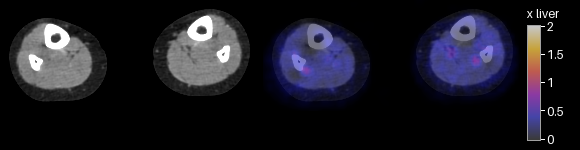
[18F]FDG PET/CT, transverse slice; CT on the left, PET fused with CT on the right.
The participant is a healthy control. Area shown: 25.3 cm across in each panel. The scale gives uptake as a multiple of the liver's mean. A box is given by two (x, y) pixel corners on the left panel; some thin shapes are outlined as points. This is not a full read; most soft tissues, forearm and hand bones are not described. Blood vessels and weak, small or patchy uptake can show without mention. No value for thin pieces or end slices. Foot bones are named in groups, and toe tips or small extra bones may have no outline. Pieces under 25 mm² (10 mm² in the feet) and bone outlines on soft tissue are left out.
The slice passes through the lower legs.
Left fibula: (217, 46)-(229, 62). The right fibula is at (29, 54)-(41, 70). Left tibia, (188, 16)-(212, 41), about 0.1 x liver. Right tibia, (44, 24)-(69, 49), about 0.2 x liver.